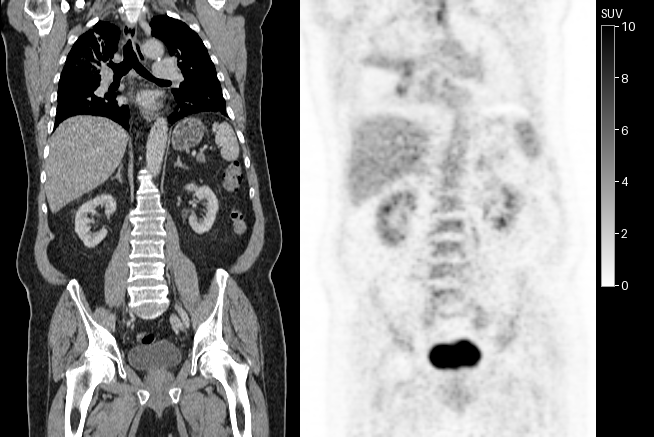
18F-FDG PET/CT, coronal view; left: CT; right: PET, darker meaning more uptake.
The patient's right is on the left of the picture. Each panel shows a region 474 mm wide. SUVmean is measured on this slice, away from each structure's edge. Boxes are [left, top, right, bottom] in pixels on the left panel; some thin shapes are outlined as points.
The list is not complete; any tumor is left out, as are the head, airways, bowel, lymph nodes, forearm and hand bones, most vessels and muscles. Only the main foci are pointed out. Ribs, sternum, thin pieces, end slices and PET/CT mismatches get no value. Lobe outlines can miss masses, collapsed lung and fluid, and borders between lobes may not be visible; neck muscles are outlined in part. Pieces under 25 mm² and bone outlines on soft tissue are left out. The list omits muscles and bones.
The plane lies in the middle of the trunk.
Left adrenal: [173, 156, 187, 168]. Right adrenal at [110, 163, 122, 183]. Bladder [128, 339, 180, 368]: peak above the display maximum of SUV 10. The left kidney is at [184, 184, 217, 233], mean SUV 3.9, above the liver. Right kidney [75, 193, 116, 247]: mean SUV 4.2, above the liver. The liver is at [45, 116, 127, 213], mean SUV 3.2. Lower lobe of the left lung, [169, 86, 226, 123], mean SUV 0.6, well below the liver. Lower lobe of the right lung [54, 69, 128, 128]: mean SUV 0.9, well below the liver. Upper lobe of the left lung [150, 15, 219, 93]: mean SUV 0.7, well below the liver. The upper lobe of the right lung is at [68, 23, 119, 59] and outline 65,64 72,64 78,68 86,68 89,71 95,69 98,71 98,82 75,68 63,68, mean SUV 1.2, well below the liver. The pancreas is at [196, 154, 205, 162]. Spleen [211, 122, 238, 160]: mean SUV 3.2, similar to the liver. Stomach with its contents, [171, 118, 203, 151], mean SUV 1.2, well below the liver. Left atrium [137, 92, 155, 106]: mean SUV 2.9, similar to the liver. Aorta, [145, 116, 167, 175] and [143, 39, 163, 57], mean SUV 3.0, similar to the liver. The left iliac artery is at [176, 306, 188, 325]. The left iliac vein is at [171, 315, 183, 329]. The portal or splenic vein is at [202, 146, 207, 151] and [192, 152, 194, 155]. Pulmonary artery, [154, 60, 179, 80], mean SUV 2.7, below the liver.
Increased uptake in or close to the left kidney lies at [197, 218, 205, 228] and [206, 193, 213, 207]; brightest of these: SUV up to 7.4 here. Increased uptake in or close to the right kidney lies at [81, 204, 91, 213], [84, 231, 93, 241] and [93, 197, 96, 203]; highest among them: SUV up to 7.7 here.
Focal uptake in the lower neck, near the midline, next to the spine, at [136, 2, 144, 23]: SUV up to 7.1 here. A focus of increased uptake lies in the chest, right of the midline, next to the lower lobe of the right lung, at [97, 86, 105, 95]; SUV up to 5.8 here. A focus of increased uptake lies in the chest, right of the midline, at [102, 62, 110, 76]; SUV up to 5.6 here. Uptake next to a vertebra can come from degenerative change or muscle, though infection, inflammation or a tumor can look alike.